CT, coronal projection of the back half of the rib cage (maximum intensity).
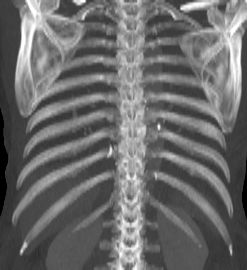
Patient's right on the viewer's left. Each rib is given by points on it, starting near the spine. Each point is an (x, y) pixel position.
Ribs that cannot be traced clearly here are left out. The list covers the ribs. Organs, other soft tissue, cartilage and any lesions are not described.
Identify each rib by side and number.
Right 1st rib: (81, 11)
Left 2nd rib: (200, 27)
Right 3rd rib: (101, 26)
Left 3rd rib: (161, 26)
Right 4th rib: (101, 41) (80, 44)
Left 4th rib: (159, 40) (179, 39)
Right 5th rib: (100, 58) (79, 61)
Left 5th rib: (159, 58) (179, 59)
Right 6th rib: (100, 76) (79, 80) (58, 86)
Left 6th rib: (158, 76) (179, 79) (200, 85)
Right 7th rib: (100, 96) (80, 102) (59, 107)
Left 7th rib: (159, 95) (180, 100) (201, 105)
Right 8th rib: (101, 114) (81, 121) (60, 128)
Left 8th rib: (159, 113) (181, 120) (202, 127)
Right 9th rib: (102, 133) (81, 144) (60, 151)
Left 9th rib: (160, 131) (181, 141) (202, 150)
Right 10th rib: (101, 154) (80, 165) (59, 174)
Left 10th rib: (160, 152) (180, 161) (201, 170)
Right 11th rib: (101, 177) (79, 189) (58, 207)
Left 11th rib: (159, 175) (179, 185) (200, 201)
Right 12th rib: (100, 210) (78, 227)
Left 12th rib: (158, 205) (179, 222) (198, 243)